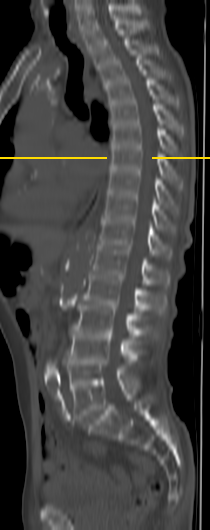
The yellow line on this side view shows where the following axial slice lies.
The slice is at T8.
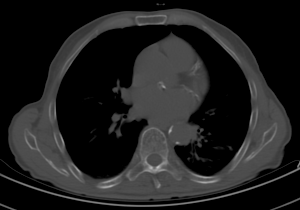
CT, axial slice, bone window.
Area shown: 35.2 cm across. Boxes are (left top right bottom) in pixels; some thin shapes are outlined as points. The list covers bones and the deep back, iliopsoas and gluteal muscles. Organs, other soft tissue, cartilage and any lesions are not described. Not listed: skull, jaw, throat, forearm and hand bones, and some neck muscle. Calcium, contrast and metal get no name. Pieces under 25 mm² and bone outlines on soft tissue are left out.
[{"structure": "part of T7", "location": "(153 179 159 187)"}, {"structure": "T8 vertebra", "location": "(127 128 181 180)"}, {"structure": "left 4th rib", "location": "(218 40 240 63)"}, {"structure": "left 5th rib", "location": "(249 83 256 99)"}, {"structure": "left 6th rib", "location": "(249 111 257 130)"}, {"structure": "left 7th rib", "location": "(230 141 248 171)"}, {"structure": "left 8th rib", "location": "(189 172 216 183)"}, {"structure": "right 4th rib", "location": "(61 43 85 75)"}, {"structure": "right 5th rib", "location": "(49 104 55 122)"}, {"structure": "right 6th rib", "location": "(55 134 64 152)"}, {"structure": "right 7th rib", "location": "(69 164 83 182)"}, {"structure": "right 8th rib", "location": "(99 174 122 188)"}, {"structure": "sternum", "location": "(135 15 167 25)"}, {"structure": "left scapula", "location": "outline 275,123 276,131 272,139 253,157 244,161 259,147 264,133"}, {"structure": "right scapula", "location": "outline 26,130 34,136 41,153 56,167 66,170 69,175 60,173 36,149 31,148 27,144 24,138"}, {"structure": "left deep back muscles", "location": "(160 174 188 188)"}, {"structure": "right deep back muscles", "location": "(125 174 151 189)"}]